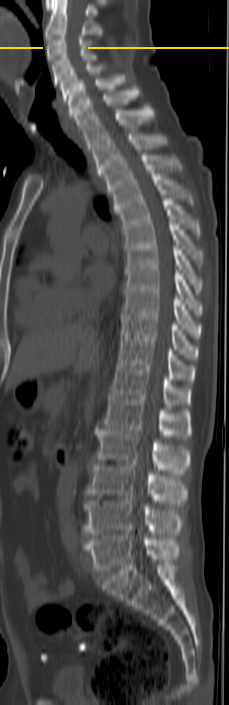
Sagittal CT along the spine; the yellow line, broken over the vertebra, marks the level of the next picture.
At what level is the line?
Level: C3.
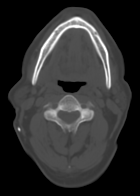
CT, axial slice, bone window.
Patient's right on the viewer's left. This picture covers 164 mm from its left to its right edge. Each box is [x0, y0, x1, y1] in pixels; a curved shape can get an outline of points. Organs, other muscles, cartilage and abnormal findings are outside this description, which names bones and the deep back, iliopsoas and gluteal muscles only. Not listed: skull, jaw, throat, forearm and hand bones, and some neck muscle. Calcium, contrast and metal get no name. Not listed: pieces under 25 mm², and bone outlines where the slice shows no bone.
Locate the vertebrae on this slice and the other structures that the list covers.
C3: [44, 95, 94, 133]